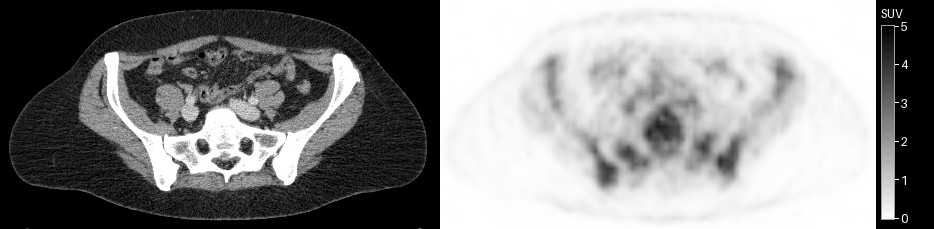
PET/CT with FDG, axial slice; CT on the left, PET in inverted gray scale on the right.
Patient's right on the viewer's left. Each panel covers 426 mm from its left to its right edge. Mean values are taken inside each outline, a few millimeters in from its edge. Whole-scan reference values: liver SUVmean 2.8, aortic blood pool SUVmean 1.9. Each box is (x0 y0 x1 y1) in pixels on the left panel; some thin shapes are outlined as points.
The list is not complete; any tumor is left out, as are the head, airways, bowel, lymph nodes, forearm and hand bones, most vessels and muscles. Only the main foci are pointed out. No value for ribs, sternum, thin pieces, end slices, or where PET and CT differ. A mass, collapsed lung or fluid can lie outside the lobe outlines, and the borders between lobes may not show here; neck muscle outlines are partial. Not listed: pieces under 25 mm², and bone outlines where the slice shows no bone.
Pelvic level.
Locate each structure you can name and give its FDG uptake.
Left iliac artery at (248 96 257 105). The right iliac artery is at (185 95 195 105). Left iliac vein (231 99 261 120): SUVmean about 1.7, below the liver. Right iliac vein at (181 104 197 121). The left deep back muscles are at (231 173 270 189), SUVmean about 0.6. The right deep back muscles are at (181 173 221 191), SUVmean about 0.8. Right gluteus maximus: outline 113,150 120,150 132,156 149,170 149,177 144,177 125,165. Left gluteus medius, outline 358,82 363,89 363,103 354,125 312,162 302,165 302,153 310,139 338,111, SUVmean about 0.7. The right gluteus medius is at outline 85,87 92,87 104,108 141,142 149,163 142,162 85,125 77,109 79,96, SUVmean about 0.8. Right gluteus minimus: (101 69 109 105). The left iliacus is at outline 330,75 334,78 334,89 326,108 301,128 288,128 285,121 324,91, SUVmean about 1.0. Left psoas, (254 81 283 111), SUVmean about 0.8. Right iliacus, outline 121,81 137,104 154,119 166,122 169,126 166,131 148,131 128,115 119,97, SUVmean about 0.7. Right psoas (156 86 183 117): SUVmean about 0.8. Left ilium, outline 335,53 347,56 350,66 357,72 357,80 349,94 304,142 298,155 295,177 289,185 284,185 274,171 273,159 284,146 288,132 307,129 327,109 335,89 335,73 331,65 331,56, SUVmean about 2.7. Right ilium, outline 110,52 118,53 116,86 124,112 139,129 160,135 164,152 177,164 175,180 167,191 156,183 144,142 114,111 108,100 105,55, SUVmean about 2.7. Sacrum, (164 109 284 182), SUVmean about 3.0.